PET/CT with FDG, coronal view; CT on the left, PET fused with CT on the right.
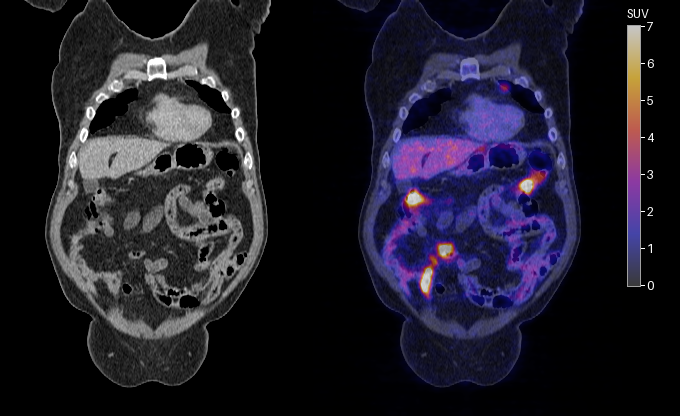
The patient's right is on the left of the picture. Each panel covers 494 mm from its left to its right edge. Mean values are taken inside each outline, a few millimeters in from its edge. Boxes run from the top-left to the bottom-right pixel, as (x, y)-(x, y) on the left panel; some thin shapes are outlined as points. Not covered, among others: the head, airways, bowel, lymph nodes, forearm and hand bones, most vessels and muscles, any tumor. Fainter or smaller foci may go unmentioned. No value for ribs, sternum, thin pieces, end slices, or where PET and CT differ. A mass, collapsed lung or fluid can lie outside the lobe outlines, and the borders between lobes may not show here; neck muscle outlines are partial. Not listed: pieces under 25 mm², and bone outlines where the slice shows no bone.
The plane lies in the front part of the trunk.
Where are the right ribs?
At (96, 94)-(105, 102) and (86, 107)-(94, 119) and (80, 129)-(86, 140) and (70, 152)-(75, 166).
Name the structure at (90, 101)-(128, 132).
Right middle lobe, SUVmean 0.3, well below the liver.
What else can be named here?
Stomach: (134, 142)-(212, 175); SUVmean 1.4, below the liver
Right ventricle: (147, 94)-(197, 140); SUVmean 1.5, below the liver
Myocardium: (180, 105)-(212, 134); SUVmean 1.5, below the liver
Left ventricle: (189, 111)-(207, 128); SUVmean 1.6, below the liver
Liver: (77, 137)-(167, 179); SUVmean 2.5
Sternum: (147, 58)-(165, 80)
Gallbladder: (82, 178)-(97, 192); SUVmean 0.9, well below the liver
Right upper lobe: (117, 90)-(135, 102)
Left ribs: (205, 79)-(213, 83) and (222, 92)-(227, 100) and (231, 109)-(238, 117) and (236, 127)-(243, 140) and (244, 152)-(251, 168)
Left upper lobe: (194, 82)-(229, 111); SUVmean 0.2, well below the liver
There is a focus of increased uptake in the chest, left of the midline, next to the left upper lobe (peak SUV 3.8 in this picture), at (189, 86)-(193, 89).
Further areas of uptake in the abdomen or pelvis: (106, 257)-(122, 295), (205, 172)-(229, 194), (92, 189)-(111, 207) and (124, 244)-(139, 258); brightest of these: peak above SUV 7, the top of the scale.